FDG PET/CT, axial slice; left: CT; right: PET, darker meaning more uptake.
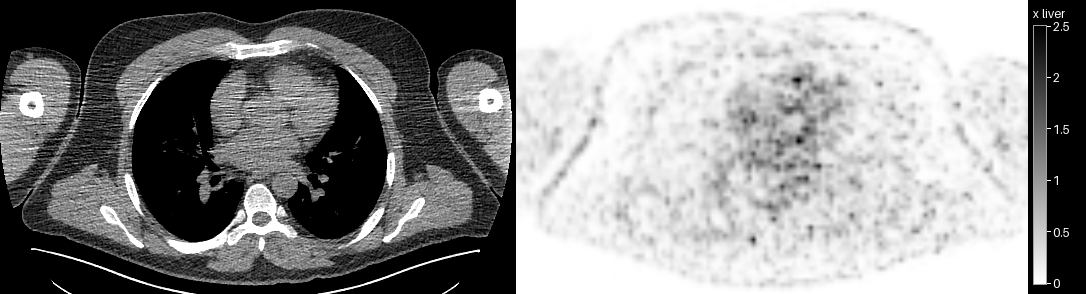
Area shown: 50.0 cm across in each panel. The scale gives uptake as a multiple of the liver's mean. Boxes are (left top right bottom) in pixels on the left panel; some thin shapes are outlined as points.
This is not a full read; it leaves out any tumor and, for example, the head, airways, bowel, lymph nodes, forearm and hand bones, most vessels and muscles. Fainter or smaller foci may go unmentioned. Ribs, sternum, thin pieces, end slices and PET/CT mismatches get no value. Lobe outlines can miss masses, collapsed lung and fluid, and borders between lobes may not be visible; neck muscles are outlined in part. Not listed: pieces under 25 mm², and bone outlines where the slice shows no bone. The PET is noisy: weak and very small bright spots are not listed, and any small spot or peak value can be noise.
Chest.
Outlined structures:
- Left lower lobe: (288 174 381 238); mean uptake 0.4 times the liver's
- Right lower lobe: (136 173 243 241); mean uptake 0.4 times the liver's
- Right middle lobe: (132 62 229 178); mean uptake 0.2 times the liver's
- Left upper lobe: (305 68 386 186); mean uptake 0.3 times the liver's
- Myocardium: (286 88 337 138); mean uptake 0.7 times the liver's
- Left atrium: (231 129 297 167); mean uptake 1.0 times the liver's
- Right atrium: (209 77 243 133); mean uptake 0.8 times the liver's
- Right ventricle: (237 63 314 104); mean uptake 0.9 times the liver's
- Aorta: (243 99 280 126) and (272 173 298 198); mean uptake 0.9 times the liver's
- Left deep back muscles: (266 234 305 261); mean uptake 0.2 times the liver's
- Right deep back muscles: (220 236 257 261); mean uptake 0.2 times the liver's
- Left humerus: (479 88 502 112); mean uptake 0.3 times the liver's
- Right humerus: (19 92 43 117); mean uptake 0.2 times the liver's
- Left scapula: outline 418,198 422,198 424,202 417,214 406,220 399,231 385,241 384,238 396,229 399,221
- Right scapula: outline 102,206 111,208 128,232 142,246 134,244 119,225 109,222 100,210
- Sternum: (236 42 278 58)
- Vertebrae (parts of two levels): outline 254,185 265,186 270,191 276,203 274,218 291,226 296,236 289,238 279,230 248,231 229,244 229,234 248,221 244,197 and (260 237 263 248); mean uptake 0.8 times the liver's
- Right ribs: (129 82 156 128) and (126 175 142 215) and outline 242,210 243,219 229,228 225,241 217,247 186,253 169,242 199,243 213,239 225,231
- Left ribs: (351 72 380 111) and (386 154 393 187) and (278 207 285 216) and (349 209 382 244)